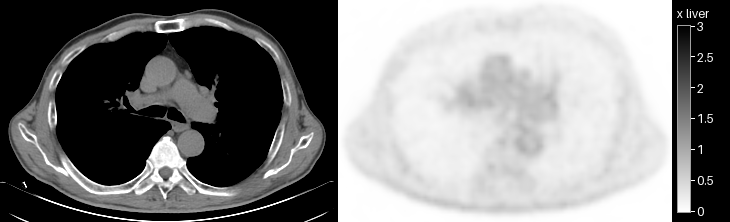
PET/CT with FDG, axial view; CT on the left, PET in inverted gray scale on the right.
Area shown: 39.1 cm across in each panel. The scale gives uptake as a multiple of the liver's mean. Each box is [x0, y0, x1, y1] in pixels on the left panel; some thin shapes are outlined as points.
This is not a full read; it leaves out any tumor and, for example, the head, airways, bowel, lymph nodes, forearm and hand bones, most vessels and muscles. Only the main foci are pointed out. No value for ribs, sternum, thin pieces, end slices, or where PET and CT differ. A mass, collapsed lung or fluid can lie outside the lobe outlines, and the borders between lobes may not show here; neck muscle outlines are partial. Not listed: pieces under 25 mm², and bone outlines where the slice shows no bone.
Chest.
Left lower lobe [186, 121, 275, 185]: mean uptake 0.2 times the liver's. The right lower lobe is at [61, 117, 170, 184], mean uptake 0.2 times the liver's. Left upper lobe, [168, 26, 283, 128], mean uptake 0.2 times the liver's. Right upper lobe [56, 33, 166, 142]: mean uptake 0.2 times the liver's. Aorta [145, 56, 175, 84] and [177, 129, 203, 156]: mean uptake 0.7 times the liver's. The pulmonary artery is at [171, 79, 211, 119], mean uptake 0.7 times the liver's. Left deep back muscles, [169, 188, 199, 206], mean uptake 0.4 times the liver's. Right deep back muscles, [134, 188, 160, 204], mean uptake 0.4 times the liver's. The left scapula is at outline 309,134 312,134 312,137 305,147 297,149 292,154 289,162 277,172 264,177 268,171 284,165 289,160 292,149 298,144 300,139. The right scapula is at outline 20,124 35,136 37,144 47,160 54,166 66,170 69,175 56,170 46,162 38,147 24,138 19,129. Sternum at [155, 19, 184, 32]. The vertebrae (parts of two levels) are at [150, 138, 180, 167] and outline 155,166 159,167 157,173 162,181 154,181 143,192 136,193 135,189 153,174 and [169, 170, 181, 182] and [158, 183, 174, 197] and [182, 185, 193, 193]. Right ribs: [64, 48, 81, 61] and [50, 73, 60, 87] and [48, 104, 56, 128] and outline 65,160 87,179 103,186 131,181 144,170 147,161 152,165 152,170 127,192 94,193 71,175 62,163. Left ribs: [259, 41, 277, 59] and [283, 84, 290, 104] and [268, 128, 282, 160] and outline 182,162 185,163 188,172 198,181 205,185 221,189 218,191 221,194 227,194 209,194 200,192 180,171 180,165.